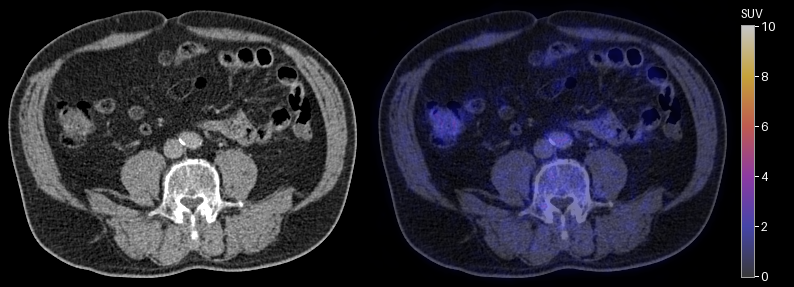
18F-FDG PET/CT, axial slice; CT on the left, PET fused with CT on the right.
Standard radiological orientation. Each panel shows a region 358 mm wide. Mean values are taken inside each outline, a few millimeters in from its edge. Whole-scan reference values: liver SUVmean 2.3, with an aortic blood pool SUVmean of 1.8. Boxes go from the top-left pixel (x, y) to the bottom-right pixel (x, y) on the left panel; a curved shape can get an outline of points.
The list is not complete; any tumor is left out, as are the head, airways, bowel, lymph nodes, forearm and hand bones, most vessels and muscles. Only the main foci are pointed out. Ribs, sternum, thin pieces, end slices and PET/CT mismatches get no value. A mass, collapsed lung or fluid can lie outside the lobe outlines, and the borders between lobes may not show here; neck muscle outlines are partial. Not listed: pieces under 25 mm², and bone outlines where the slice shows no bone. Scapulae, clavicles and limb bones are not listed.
The slice passes through the abdomen.
[{"structure": "left iliac artery", "location": "(191, 139) to (196, 146)"}, {"structure": "right iliac artery", "location": "(180, 133) to (188, 139)"}, {"structure": "inferior vena cava", "location": "(163, 139) to (182, 158)", "uptake": "SUVmean 1.3, below the liver"}, {"structure": "left deep back muscles", "location": "(200, 213) to (273, 255)", "uptake": "SUVmean 0.7"}, {"structure": "right deep back muscles", "location": "(117, 219) to (188, 261)", "uptake": "SUVmean 0.8"}, {"structure": "left psoas", "location": "(217, 151) to (255, 198)", "uptake": "SUVmean 0.9"}, {"structure": "right psoas", "location": "(123, 151) to (162, 201)", "uptake": "SUVmean 0.9"}, {"structure": "vertebra", "location": "(149, 160) to (242, 221) and (191, 214) to (195, 224)", "uptake": "SUVmean 1.6"}]